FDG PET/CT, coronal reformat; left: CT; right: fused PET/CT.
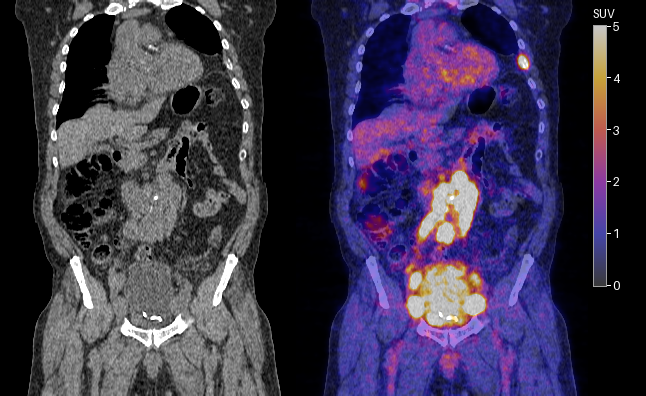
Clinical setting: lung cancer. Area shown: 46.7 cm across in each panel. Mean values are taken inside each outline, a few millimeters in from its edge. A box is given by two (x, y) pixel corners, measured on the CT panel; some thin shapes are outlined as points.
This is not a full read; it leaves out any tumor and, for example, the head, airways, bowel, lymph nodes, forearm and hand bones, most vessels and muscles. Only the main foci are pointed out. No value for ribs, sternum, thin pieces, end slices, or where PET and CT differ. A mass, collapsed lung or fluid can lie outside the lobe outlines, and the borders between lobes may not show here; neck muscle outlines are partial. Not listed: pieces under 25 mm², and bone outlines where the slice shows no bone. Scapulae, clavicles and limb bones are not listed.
The plane lies in the middle of the trunk.
[{"structure": "gallbladder", "location": "(87, 143)-(107, 155)", "uptake": "mean SUV 1.8, similar to the liver"}, {"structure": "liver", "location": "(57, 98)-(163, 166)", "uptake": "mean SUV 1.9"}, {"structure": "lower lobe of the right lung", "location": "(56, 75)-(102, 127)", "uptake": "mean SUV 0.6, well below the liver"}, {"structure": "middle lobe of the right lung", "location": "(66, 53)-(109, 87) and (62, 92)-(71, 102)", "uptake": "mean SUV 0.6, well below the liver"}, {"structure": "upper lobe of the left lung", "location": "(166, 4)-(221, 53)", "uptake": "mean SUV 0.4, well below the liver"}, {"structure": "upper lobe of the right lung", "location": "(68, 15)-(113, 57)", "uptake": "mean SUV 0.5, well below the liver"}, {"structure": "pancreas", "location": "(122, 148)-(144, 170) and (147, 128)-(168, 138)", "uptake": "mean SUV 1.5, below the liver"}, {"structure": "stomach with its contents", "location": "(170, 86)-(201, 115)", "uptake": "mean SUV 0.4, well below the liver"}, {"structure": "heart muscle", "location": "outline (166, 43) (180, 43) (196, 54) (201, 62) (202, 72) (199, 78) (193, 82) (182, 85) (173, 91) (153, 91) (145, 80) (145, 75) (159, 86) (168, 86) (191, 77) (195, 72) (194, 60) (179, 50) (171, 50) (160, 57) (153, 57) (155, 51)", "uptake": "mean SUV 2.0, similar to the liver"}, {"structure": "right atrium", "location": "(107, 53)-(144, 104)", "uptake": "mean SUV 1.8, similar to the liver"}, {"structure": "left ventricle", "location": "(145, 51)-(195, 85)", "uptake": "mean SUV 2.5, above the liver"}, {"structure": "aorta", "location": "(117, 19)-(144, 67) and (152, 195)-(161, 213)", "uptake": "mean SUV 1.9, similar to the liver"}, {"structure": "left iliac or femoral artery", "location": "(140, 214)-(161, 241) and (184, 280)-(191, 292)"}, {"structure": "right iliac or femoral artery", "location": "(123, 220)-(139, 239) and (144, 212)-(156, 222) and (108, 272)-(114, 286)"}, {"structure": "left iliac or femoral vein", "location": "(178, 289)-(189, 309)"}, {"structure": "right iliac or femoral vein", "location": "(110, 282)-(119, 305)"}, {"structure": "portal or splenic vein", "location": "(115, 137)-(160, 147)"}, {"structure": "pulmonary artery", "location": "(138, 26)-(158, 44)", "uptake": "mean SUV 1.8, similar to the liver"}, {"structure": "left gluteus minimus", "location": "(227, 270)-(238, 301)"}, {"structure": "right gluteus minimus", "location": "(70, 274)-(78, 301)"}, {"structure": "left iliopsoas muscle", "location": "(192, 259)-(226, 341)", "uptake": "mean SUV 1.1"}, {"structure": "right iliopsoas muscle", "location": "(81, 270)-(109, 342)", "uptake": "mean SUV 1.2"}, {"structure": "left pelvic bone", "location": "outline (179, 313) (183, 317) (190, 317) (194, 313) (195, 320) (193, 324) (183, 331) (173, 333) (156, 346) (152, 330) (154, 328) (158, 330) (159, 328) (168, 327) and outline (229, 253) (234, 253) (237, 260) (221, 291) (220, 301) (213, 305) (213, 297) (217, 285) (221, 281)", "uptake": "mean SUV 1.2"}, {"structure": "right pelvic bone", "location": "outline (72, 255) (77, 255) (78, 257) (80, 271) (83, 274) (83, 281) (92, 304) (90, 309) (82, 301) (78, 280) (69, 262) and (118, 317)-(150, 346)", "uptake": "mean SUV 1.5"}, {"structure": "sternum", "location": "(147, 0)-(159, 5) and (133, 0)-(139, 3)"}, {"structure": "right ribs", "location": "(104, 4)-(120, 14) and (84, 15)-(92, 20) and (70, 28)-(76, 37) and (62, 45)-(67, 53) and (60, 62)-(65, 72) and (59, 81)-(64, 93) and (53, 105)-(57, 113) and (51, 129)-(55, 138) and (53, 158)-(56, 166)"}, {"structure": "left ribs", "location": "(171, 0)-(181, 7) and (195, 8)-(203, 12) and (213, 21)-(220, 29) and (222, 39)-(227, 48) and (227, 58)-(231, 68) and (232, 79)-(238, 87) and (241, 99)-(247, 108) and (243, 122)-(247, 130) and (239, 148)-(245, 159)"}]
There is a focus of increased uptake in the chest, left of the midline (peak above the display maximum of SUV 5), at (221, 54)-(232, 68).
There is also increased uptake at (111, 267)-(114, 271) (SUV up to 4.2 here), outside the named organs. Uptake is also increased at (111, 265)-(188, 326), (122, 171)-(181, 243) and (173, 274)-(183, 284) (brightest of these: peak above the display maximum of SUV 5).